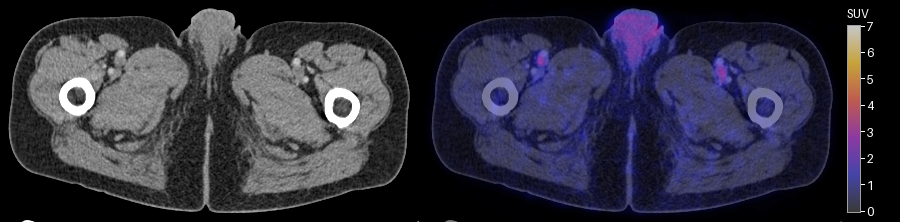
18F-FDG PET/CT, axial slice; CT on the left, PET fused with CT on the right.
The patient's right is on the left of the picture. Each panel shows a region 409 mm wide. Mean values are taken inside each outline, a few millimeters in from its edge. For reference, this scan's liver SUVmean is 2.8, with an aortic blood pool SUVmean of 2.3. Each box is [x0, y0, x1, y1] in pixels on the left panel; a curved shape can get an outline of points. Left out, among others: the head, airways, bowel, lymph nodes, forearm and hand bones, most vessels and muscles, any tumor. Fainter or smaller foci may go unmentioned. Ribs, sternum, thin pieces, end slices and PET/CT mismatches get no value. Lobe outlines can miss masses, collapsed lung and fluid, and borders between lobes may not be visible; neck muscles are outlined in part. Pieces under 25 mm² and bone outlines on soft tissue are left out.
Upper thighs.
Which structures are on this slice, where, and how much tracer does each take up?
[{"structure": "left gluteus maximus", "location": "[250, 139, 363, 192]", "uptake": "SUVmean about 0.6"}, {"structure": "right gluteus maximus", "location": "[57, 129, 163, 185]", "uptake": "SUVmean about 0.6"}, {"structure": "left femur", "location": "[325, 88, 359, 127]", "uptake": "SUVmean about 0.8"}, {"structure": "right femur", "location": "[59, 77, 94, 115]", "uptake": "SUVmean about 0.8"}]